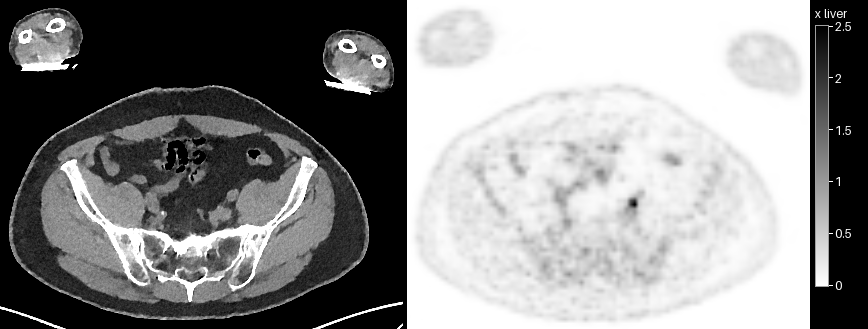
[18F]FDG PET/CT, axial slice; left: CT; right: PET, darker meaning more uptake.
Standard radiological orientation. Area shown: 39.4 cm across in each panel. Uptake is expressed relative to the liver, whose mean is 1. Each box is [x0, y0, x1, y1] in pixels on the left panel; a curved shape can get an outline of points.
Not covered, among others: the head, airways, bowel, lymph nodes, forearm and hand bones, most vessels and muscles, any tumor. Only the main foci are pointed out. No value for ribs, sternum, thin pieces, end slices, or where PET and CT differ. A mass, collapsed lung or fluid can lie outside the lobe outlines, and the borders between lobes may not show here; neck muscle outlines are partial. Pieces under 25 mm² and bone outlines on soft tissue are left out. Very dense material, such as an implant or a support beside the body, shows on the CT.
Pelvis.
[{"structure": "left iliac artery", "location": "[227, 190, 236, 200]"}, {"structure": "right iliac artery", "location": "[145, 192, 155, 200]"}, {"structure": "left iliac vein", "location": "[214, 207, 232, 221]"}, {"structure": "right iliac vein", "location": "[147, 199, 158, 212]"}, {"structure": "left deep back muscles", "location": "[196, 283, 224, 300]", "uptake": "mean uptake 0.3 times the liver's"}, {"structure": "right deep back muscles", "location": "[154, 281, 186, 300]", "uptake": "mean uptake 0.2 times the liver's"}, {"structure": "left gluteus maximus", "location": "[248, 258, 307, 294]", "uptake": "mean uptake 0.2 times the liver's"}, {"structure": "right gluteus maximus", "location": "outline 59,255 70,256 123,279 138,295 121,297 88,285 57,263", "uptake": "mean uptake 0.2 times the liver's"}, {"structure": "left gluteus medius", "location": "outline 321,179 329,186 332,196 329,226 323,237 277,265 261,268 262,255 271,239 307,212", "uptake": "mean uptake 0.2 times the liver's"}, {"structure": "right gluteus medius", "location": "[42, 184, 118, 268]", "uptake": "mean uptake 0.2 times the liver's"}, {"structure": "left gluteus minimus", "location": "[284, 189, 312, 223]"}, {"structure": "right gluteus minimus", "location": "outline 59,176 66,179 79,208 95,222 98,231 67,211 57,183", "uptake": "mean uptake 0.2 times the liver's"}, {"structure": "left iliopsoas", "location": "[234, 162, 300, 223]", "uptake": "mean uptake 0.2 times the liver's"}, {"structure": "right iliopsoas", "location": "[84, 173, 143, 225]", "uptake": "mean uptake 0.2 times the liver's"}, {"structure": "left ilium", "location": "outline 303,157 313,158 316,167 308,177 299,207 271,231 254,276 245,285 232,288 232,277 248,236 245,226 267,223 280,210 294,188", "uptake": "mean uptake 0.5 times the liver's"}, {"structure": "right ilium", "location": "outline 73,158 96,205 119,226 136,231 145,272 144,285 129,279 105,229 80,207 73,183 62,168 65,161", "uptake": "mean uptake 0.5 times the liver's"}, {"structure": "sacrum", "location": "[137, 228, 247, 300]", "uptake": "mean uptake 0.5 times the liver's"}]